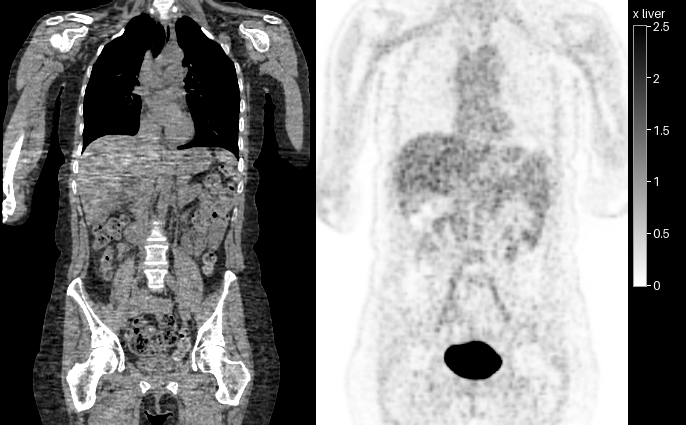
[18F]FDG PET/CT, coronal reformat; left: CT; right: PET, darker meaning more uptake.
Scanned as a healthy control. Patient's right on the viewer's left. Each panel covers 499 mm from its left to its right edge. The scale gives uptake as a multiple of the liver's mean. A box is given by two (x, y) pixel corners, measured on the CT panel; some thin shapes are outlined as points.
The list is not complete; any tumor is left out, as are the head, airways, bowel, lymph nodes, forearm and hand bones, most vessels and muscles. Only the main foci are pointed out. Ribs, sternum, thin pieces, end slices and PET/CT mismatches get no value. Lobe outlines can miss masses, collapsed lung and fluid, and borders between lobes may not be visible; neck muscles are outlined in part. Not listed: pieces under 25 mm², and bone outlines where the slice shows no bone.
The plane lies in the middle of the trunk.
| Structure | Location | Uptake |
|---|---|---|
| urinary bladder | (136, 356)-(178, 371) | peak above 2.5 times the liver's mean, the top of the scale |
| gallbladder | (91, 196)-(112, 225) | mean uptake 0.2 times the liver's |
| liver | (77, 136)-(167, 226) and (173, 152)-(181, 157) | here 1.0 times the whole liver's mean |
| left lower lobe | (179, 91)-(238, 159) | mean uptake 0.2 times the liver's |
| right lower lobe | (82, 95)-(137, 151) | mean uptake 0.2 times the liver's |
| right middle lobe | (89, 88)-(140, 121) | mean uptake 0.2 times the liver's |
| left upper lobe | (175, 18)-(237, 116) | mean uptake 0.2 times the liver's |
| right upper lobe | (85, 16)-(153, 94) | mean uptake 0.2 times the liver's |
| pancreas | (131, 186)-(143, 204) and (180, 173)-(189, 184) | mean uptake 0.7 times the liver's |
| spleen | (215, 149)-(235, 166) | mean uptake 0.7 times the liver's |
| stomach | (174, 148)-(210, 175) | mean uptake 0.7 times the liver's |
| myocardium | (165, 113)-(195, 143) | - |
| left atrium | (149, 91)-(181, 126) | mean uptake 0.8 times the liver's |
| right atrium | (140, 110)-(157, 132) | mean uptake 0.8 times the liver's |
| left ventricle | (169, 117)-(187, 135) | - |
| aorta | (157, 167)-(173, 217) and (155, 50)-(182, 68) | mean uptake 0.8 times the liver's |
| right iliac artery | outline (134, 278) (135, 298) (130, 307) (129, 305) (128, 306) (128, 310) (126, 311) (128, 313) (122, 316) (122, 312) (126, 310) (127, 303) (129, 302) | - |
| left iliac vein | outline (166, 273) (170, 274) (175, 281) (179, 294) (189, 309) (189, 320) (185, 320) (183, 317) (173, 290) (163, 279) | mean uptake 0.6 times the liver's |
| right iliac vein | (136, 258)-(143, 280) and (121, 315)-(128, 329) | - |
| inferior vena cava | (136, 129)-(156, 148) and (142, 182)-(150, 206) | mean uptake 0.9 times the liver's |
| pulmonary artery | (152, 66)-(181, 85) | mean uptake 0.9 times the liver's |
| left gluteus maximus | (229, 415)-(239, 424) | - |
| left gluteus medius | (226, 283)-(248, 355) | mean uptake 0.3 times the liver's |
| right gluteus medius | (62, 297)-(78, 362) | mean uptake 0.3 times the liver's |
| left gluteus minimus | (221, 312)-(236, 357) | mean uptake 0.3 times the liver's |
| right gluteus minimus | (76, 308)-(89, 357) | mean uptake 0.3 times the liver's |
| left iliopsoas | (174, 248)-(219, 324) | mean uptake 0.3 times the liver's |
| right iliopsoas | outline (127, 259) (130, 259) (133, 265) (133, 275) (128, 298) (121, 312) (118, 329) (112, 333) (104, 322) (94, 314) (85, 298) (85, 293) (92, 302) (107, 305) (110, 301) (112, 281) (116, 271) (122, 262) | mean uptake 0.3 times the liver's |
| left ilium and acetabulum | outline (226, 271) (231, 271) (235, 279) (231, 281) (229, 292) (221, 309) (220, 333) (223, 345) (221, 348) (210, 346) (201, 355) (197, 355) (195, 359) (196, 370) (194, 370) (191, 365) (191, 355) (197, 340) (197, 333) (218, 304) (224, 288) | mean uptake 0.4 times the liver's |
| left pubic bone | (166, 381)-(176, 393) | - |
| right ilium and acetabulum | outline (74, 278) (79, 278) (82, 294) (93, 314) (114, 334) (121, 347) (123, 368) (120, 371) (118, 370) (119, 362) (116, 362) (109, 352) (94, 351) (89, 321) (77, 300) (68, 295) (68, 286) | mean uptake 0.3 times the liver's |
| right pubic bone | (140, 380)-(150, 392) | - |
| right clavicle | (66, 13)-(90, 24) | mean uptake 0.3 times the liver's |
| left femur | (197, 346)-(249, 405) | mean uptake 0.2 times the liver's |
| right femur | (66, 347)-(117, 411) | mean uptake 0.2 times the liver's |
| right humerus | (2, 136)-(22, 213) and (50, 34)-(61, 47) | mean uptake 0.4 times the liver's |
| left scapula | (239, 25)-(268, 52) and (264, 15)-(277, 22) | mean uptake 0.3 times the liver's |
| right scapula | (59, 23)-(86, 52) and (47, 16)-(62, 25) | mean uptake 0.4 times the liver's |
| vertebrae (parts of five levels) | (153, 0)-(172, 6) and (157, 9)-(166, 15) and (148, 232)-(164, 239) and (145, 245)-(167, 263) and (144, 270)-(166, 286) | mean uptake 0.6 times the liver's |
| right ribs | (112, 29)-(123, 39) and (97, 45)-(102, 55) and (87, 66)-(91, 77) and (82, 85)-(85, 96) and (80, 104)-(82, 115) and (80, 123)-(82, 134) and (77, 144)-(81, 154) and (73, 161)-(76, 172) and (72, 182)-(75, 192) | - |
| left ribs | (200, 28)-(212, 39) and (221, 44)-(228, 53) and (235, 63)-(238, 72) and (238, 81)-(242, 90) and (240, 101)-(243, 112) and (239, 119)-(243, 131) and (238, 138)-(242, 150) and (239, 158)-(242, 170) and (237, 183)-(242, 192) and (232, 210)-(235, 219) | - |
On PET there is increased uptake at (128, 341)-(185, 379), in or next to the urinary bladder (peak above 2.5 times the liver's mean, the top of the scale). The bladder's uptake reaches beyond its CT outline.